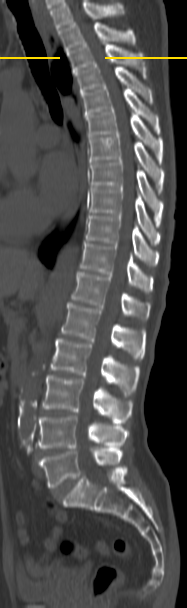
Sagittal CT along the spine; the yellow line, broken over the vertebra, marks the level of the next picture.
The line runs through the body of T3.
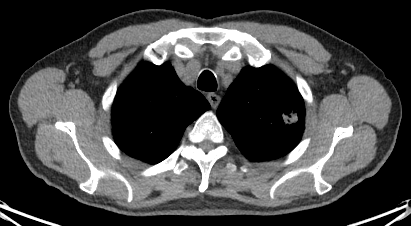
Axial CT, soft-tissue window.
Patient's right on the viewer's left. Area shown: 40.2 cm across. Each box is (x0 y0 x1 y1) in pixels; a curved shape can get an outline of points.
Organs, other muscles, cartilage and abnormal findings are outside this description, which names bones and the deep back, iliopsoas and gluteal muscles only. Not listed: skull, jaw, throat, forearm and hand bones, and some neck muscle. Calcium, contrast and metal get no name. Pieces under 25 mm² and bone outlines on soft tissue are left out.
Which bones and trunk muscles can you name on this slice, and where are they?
[{"structure": "T3 vertebra", "location": "(190 112 222 142) and outline 220,147 224,148 225,153 214,161 209,169 206,188 200,190 201,169 187,153 200,149 207,154"}, {"structure": "part of T4", "location": "(174 161 185 172) and (183 147 195 155)"}, {"structure": "left 1st rib", "location": "(249 40 270 66)"}, {"structure": "left 2nd rib", "location": "(298 80 311 103)"}, {"structure": "left 3rd rib", "location": "(283 141 307 164)"}, {"structure": "right 1st rib", "location": "(144 40 165 65)"}, {"structure": "right 2nd rib", "location": "(102 87 115 110)"}, {"structure": "right 3rd rib", "location": "(104 139 119 158)"}, {"structure": "right 4th rib", "location": "outline 183,143 185,144 182,152 171,168 146,175 147,169 168,158"}, {"structure": "sternum", "location": "(179 28 234 45)"}, {"structure": "left clavicle", "location": "(223 45 241 59)"}, {"structure": "right clavicle", "location": "(173 43 192 57)"}, {"structure": "left scapula", "location": "outline 338,127 351,127 352,132 335,144 322,167 321,176 330,186 328,190 318,192 312,174 304,171 283,180 271,192 285,174 310,166 324,156"}, {"structure": "right scapula", "location": "outline 57,122 73,123 83,154 96,168 108,168 120,174 130,186 130,198 126,184 113,175 102,176 92,192 81,188 80,185 90,176 88,164 70,135 56,126"}, {"structure": "left deep back muscles", "location": "(210 162 240 188)"}, {"structure": "right deep back muscles", "location": "(170 164 200 189)"}]